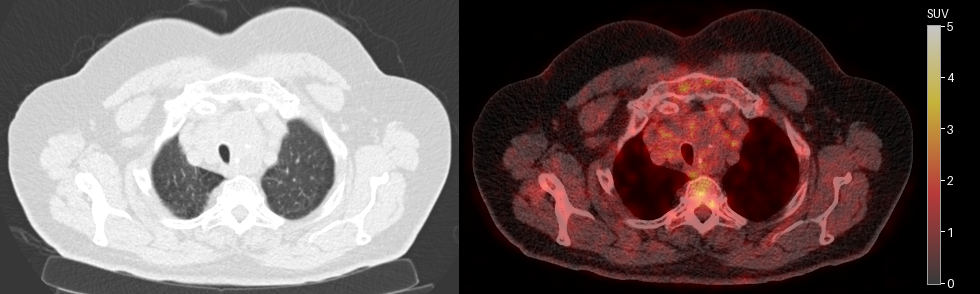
[18F]FDG PET/CT, axial slice (lung window); left: CT; right: fused PET/CT.
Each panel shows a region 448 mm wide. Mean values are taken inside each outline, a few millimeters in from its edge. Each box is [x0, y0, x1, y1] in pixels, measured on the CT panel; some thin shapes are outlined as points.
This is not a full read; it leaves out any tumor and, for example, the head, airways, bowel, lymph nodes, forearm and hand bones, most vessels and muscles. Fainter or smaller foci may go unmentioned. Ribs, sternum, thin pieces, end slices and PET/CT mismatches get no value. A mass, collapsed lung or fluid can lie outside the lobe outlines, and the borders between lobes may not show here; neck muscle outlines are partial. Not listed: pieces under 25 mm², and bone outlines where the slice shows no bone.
Level of the thoracic inlet.
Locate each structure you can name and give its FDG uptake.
| Structure | Location | Uptake |
|---|---|---|
| left upper lobe | [262, 119, 333, 220] | SUVmean about 0.5 |
| right upper lobe | [151, 135, 222, 218] | SUVmean about 0.5 |
| left deep back muscles | [245, 227, 279, 252] | SUVmean about 0.7 |
| right deep back muscles | [197, 225, 235, 251] | SUVmean about 0.6 |
| left clavicle | [256, 101, 270, 111] | - |
| right clavicle | [193, 101, 214, 113] | - |
| left scapula | outline 384,173 388,178 376,188 374,202 362,223 362,230 369,236 368,241 362,244 356,241 358,230 353,222 325,230 335,220 360,213 371,199 371,178 | SUVmean about 0.9 |
| right scapula | outline 81,173 90,173 97,180 112,207 129,213 128,217 109,214 105,218 103,230 107,242 104,245 94,241 96,228 92,199 75,182 | SUVmean about 1.4 |
| sternum | [197, 72, 266, 102] | - |
| vertebrae (parts of two levels) | [222, 176, 259, 203] and [202, 204, 276, 232] | SUVmean about 2.1 |
| right ribs | [158, 107, 183, 146] and [134, 171, 150, 191] and outline 220,197 222,199 220,207 192,226 177,227 162,221 165,219 182,222 195,219 214,207 | - |
| left ribs | [284, 103, 299, 118] and [325, 124, 343, 159] and [316, 183, 343, 217] and [258, 199, 283, 223] | - |